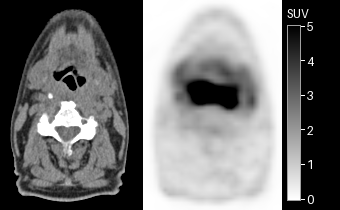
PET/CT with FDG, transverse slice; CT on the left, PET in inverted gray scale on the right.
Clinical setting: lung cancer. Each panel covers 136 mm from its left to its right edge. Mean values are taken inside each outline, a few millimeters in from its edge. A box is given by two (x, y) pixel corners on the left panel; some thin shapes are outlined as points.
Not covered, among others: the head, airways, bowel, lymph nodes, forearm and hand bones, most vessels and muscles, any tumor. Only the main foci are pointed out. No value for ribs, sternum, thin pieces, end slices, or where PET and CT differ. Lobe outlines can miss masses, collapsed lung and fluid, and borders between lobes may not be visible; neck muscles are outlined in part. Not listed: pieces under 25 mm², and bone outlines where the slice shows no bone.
The slice passes through the middle of the neck.
| Structure | Location | Uptake |
|---|---|---|
| cervical vertebra | outline (70, 101) (81, 117) (80, 123) (89, 126) (88, 118) (93, 117) (96, 125) (93, 136) (77, 139) (68, 154) (63, 143) (50, 134) (40, 134) (37, 126) (44, 114) (47, 123) (52, 123) (62, 103) | SUVmean 1.6 |
Increased uptake in the middle of the neck, near the midline, next to the spine covers (36, 66)-(99, 110) (peak above SUV 5, the top of the scale). A focus of increased uptake lies in the middle of the neck, far left of the midline, at (105, 95)-(110, 104); peak SUV 3.6 in this picture.